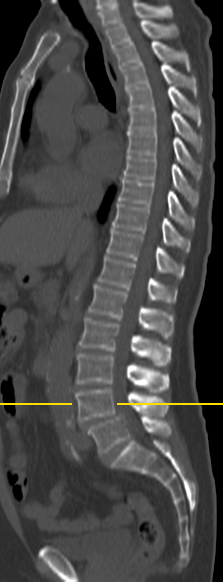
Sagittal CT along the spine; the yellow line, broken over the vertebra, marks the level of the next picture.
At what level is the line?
The line crosses the L4 vertebral body.
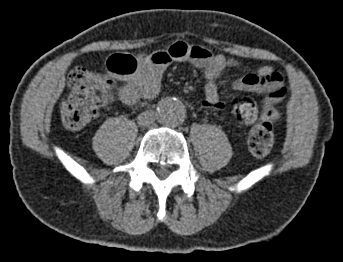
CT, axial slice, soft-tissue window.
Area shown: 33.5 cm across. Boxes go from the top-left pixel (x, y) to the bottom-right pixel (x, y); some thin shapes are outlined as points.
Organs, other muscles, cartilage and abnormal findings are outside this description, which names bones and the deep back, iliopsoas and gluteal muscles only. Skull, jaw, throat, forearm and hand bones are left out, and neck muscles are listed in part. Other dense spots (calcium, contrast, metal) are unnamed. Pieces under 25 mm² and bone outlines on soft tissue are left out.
Structures:
L4 vertebra: outline (159, 128) (169, 128) (183, 136) (189, 164) (195, 171) (194, 181) (189, 172) (185, 176) (188, 192) (178, 182) (166, 194) (165, 213) (161, 218) (158, 216) (158, 194) (152, 183) (142, 181) (135, 189) (130, 186) (133, 179) (129, 172) (113, 170) (129, 165) (138, 155) (144, 136)
Part of L5: (187, 179) to (194, 193)
Left ilium: outline (269, 163) (272, 165) (271, 170) (253, 182) (251, 186) (240, 192) (230, 190) (252, 171) (265, 167)
Right ilium: outline (55, 147) (83, 167) (94, 182) (87, 184) (76, 178) (56, 156)
Left deep back muscles: (170, 187) to (228, 232)
Right deep back muscles: (95, 179) to (155, 232)
Left psoas: (190, 125) to (229, 169)
Right psoas: (93, 117) to (137, 162)